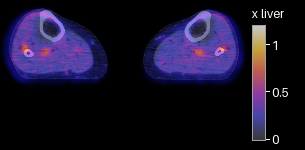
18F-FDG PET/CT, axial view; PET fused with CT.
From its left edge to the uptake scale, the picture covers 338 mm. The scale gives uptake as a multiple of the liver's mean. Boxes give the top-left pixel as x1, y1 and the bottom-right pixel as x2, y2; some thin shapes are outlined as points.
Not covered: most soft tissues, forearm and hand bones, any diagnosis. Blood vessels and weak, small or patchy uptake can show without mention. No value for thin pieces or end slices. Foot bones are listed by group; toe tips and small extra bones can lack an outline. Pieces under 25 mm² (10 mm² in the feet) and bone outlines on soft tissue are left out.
Lower legs.
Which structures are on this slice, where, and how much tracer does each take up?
Left fibula: x1=215 y1=48 x2=223 y2=55. Right fibula at x1=24 y1=49 x2=32 y2=57. Left tibia x1=185 y1=11 x2=210 y2=42: mean uptake 0.1 times the liver's. Right tibia x1=40 y1=10 x2=64 y2=41: mean uptake 0.2 times the liver's.